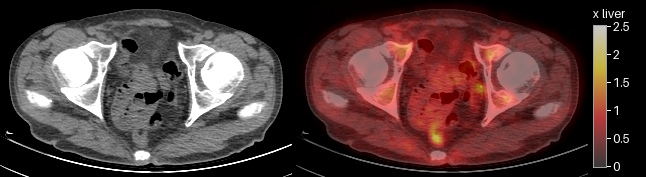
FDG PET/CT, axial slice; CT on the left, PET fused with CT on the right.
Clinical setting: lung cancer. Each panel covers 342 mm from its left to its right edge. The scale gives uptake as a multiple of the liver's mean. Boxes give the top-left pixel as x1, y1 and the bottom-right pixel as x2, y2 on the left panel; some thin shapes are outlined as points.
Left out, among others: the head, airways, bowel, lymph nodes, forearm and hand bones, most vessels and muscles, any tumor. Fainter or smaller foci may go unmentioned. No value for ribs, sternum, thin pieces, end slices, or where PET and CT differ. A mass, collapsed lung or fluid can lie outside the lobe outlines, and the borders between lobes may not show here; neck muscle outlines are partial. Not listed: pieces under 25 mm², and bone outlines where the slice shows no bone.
The slice passes through the pelvis.
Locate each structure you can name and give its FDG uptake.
The left external iliac or femoral artery is at x1=204 y1=30 x2=213 y2=38. Right external iliac or femoral artery: x1=87 y1=28 x2=95 y2=34. Left external iliac or femoral vein at x1=193 y1=34 x2=202 y2=43. Right external iliac or femoral vein at x1=96 y1=32 x2=105 y2=41. Left gluteus maximus x1=162 y1=120 x2=256 y2=155: mean uptake 0.5 times the liver's. Right gluteus maximus, outline 31,110 90,122 117,140 124,154 116,156 77,143 60,130 36,119, mean uptake 0.6 times the liver's. Right gluteus medius x1=16 y1=64 x2=34 y2=99: mean uptake 0.5 times the liver's. Left gluteus minimus at x1=244 y1=77 x2=256 y2=95. The right gluteus minimus is at x1=32 y1=74 x2=50 y2=94. The left iliopsoas is at x1=210 y1=34 x2=241 y2=49, mean uptake 0.4 times the liver's. The right iliopsoas is at x1=53 y1=27 x2=86 y2=43, mean uptake 0.5 times the liver's. Left hip bone around the acetabulum, x1=178 y1=44 x2=230 y2=126, mean uptake 0.9 times the liver's. Right hip bone around the acetabulum x1=62 y1=42 x2=115 y2=118: mean uptake 0.8 times the liver's. Coccyx or lowest sacrum: x1=135 y1=151 x2=149 y2=159. Left femur x1=201 y1=51 x2=243 y2=92 and x1=241 y1=103 x2=262 y2=116: mean uptake 0.3 times the liver's. Right femur x1=53 y1=48 x2=91 y2=87 and x1=29 y1=93 x2=50 y2=106: mean uptake 0.4 times the liver's.